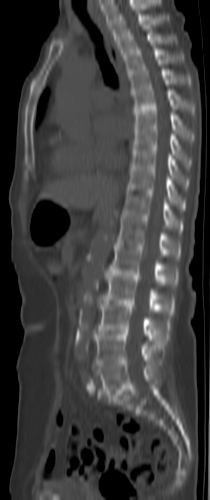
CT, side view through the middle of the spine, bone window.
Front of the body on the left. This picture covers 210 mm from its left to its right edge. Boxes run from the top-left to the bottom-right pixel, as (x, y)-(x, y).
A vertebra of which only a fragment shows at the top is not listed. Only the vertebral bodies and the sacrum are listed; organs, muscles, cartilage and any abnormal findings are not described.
Vertebral bodies, top to bottom:
T1: (106, 8)-(119, 24)
T2: (113, 23)-(127, 39)
T3: (118, 35)-(135, 54)
T4: (126, 55)-(143, 74)
T5: (130, 73)-(150, 89)
T6: (135, 90)-(155, 109)
T7: (135, 110)-(156, 129)
T8: (135, 130)-(156, 145)
T9: (133, 150)-(155, 169)
T10: (129, 170)-(154, 189)
T11: (124, 195)-(150, 215)
T12: (120, 220)-(146, 244)
L1: (110, 248)-(140, 274)
L2: (108, 278)-(135, 304)
L3: (101, 305)-(132, 329)
L4: (96, 335)-(126, 361)
L5: (102, 360)-(127, 389)
Sacrum and coccyx: (107, 380)-(189, 489)